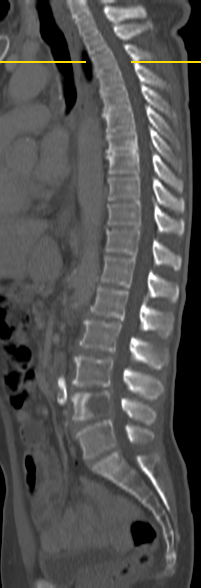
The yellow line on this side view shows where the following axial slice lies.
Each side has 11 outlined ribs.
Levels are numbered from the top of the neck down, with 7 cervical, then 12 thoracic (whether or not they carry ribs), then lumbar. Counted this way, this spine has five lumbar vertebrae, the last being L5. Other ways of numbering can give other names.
The slice is at T3.
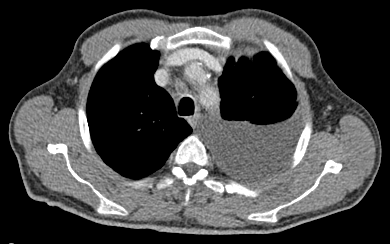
Axial CT, soft-tissue window.
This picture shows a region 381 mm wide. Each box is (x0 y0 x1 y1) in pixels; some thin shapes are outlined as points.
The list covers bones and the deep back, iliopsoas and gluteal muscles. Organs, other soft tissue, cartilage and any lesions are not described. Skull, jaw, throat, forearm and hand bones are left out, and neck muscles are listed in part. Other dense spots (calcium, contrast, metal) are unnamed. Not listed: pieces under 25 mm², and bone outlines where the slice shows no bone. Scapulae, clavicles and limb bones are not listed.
[{"structure": "T3 vertebra", "location": "(175 137 206 164) and (184 180 194 199)"}, {"structure": "part of T4", "location": "(206 182 223 191) and (190 169 206 181) and (173 168 185 179) and (160 179 169 185)"}, {"structure": "left 2nd rib", "location": "(266 43 291 77)"}, {"structure": "left 3rd rib", "location": "(292 127 308 166)"}, {"structure": "left 4th rib", "location": "(225 181 253 193)"}, {"structure": "right 2nd rib", "location": "(95 46 117 70)"}, {"structure": "right 3rd rib", "location": "(80 111 90 148)"}, {"structure": "sternum", "location": "(166 27 228 48)"}, {"structure": "left deep back muscles", "location": "(194 184 221 207)"}, {"structure": "right deep back muscles", "location": "(154 181 184 205)"}]